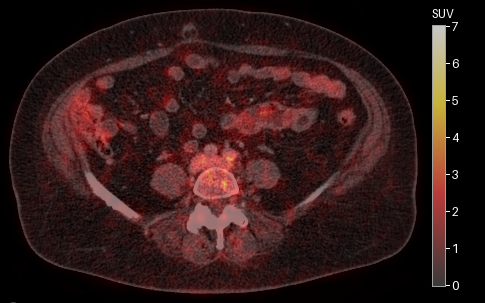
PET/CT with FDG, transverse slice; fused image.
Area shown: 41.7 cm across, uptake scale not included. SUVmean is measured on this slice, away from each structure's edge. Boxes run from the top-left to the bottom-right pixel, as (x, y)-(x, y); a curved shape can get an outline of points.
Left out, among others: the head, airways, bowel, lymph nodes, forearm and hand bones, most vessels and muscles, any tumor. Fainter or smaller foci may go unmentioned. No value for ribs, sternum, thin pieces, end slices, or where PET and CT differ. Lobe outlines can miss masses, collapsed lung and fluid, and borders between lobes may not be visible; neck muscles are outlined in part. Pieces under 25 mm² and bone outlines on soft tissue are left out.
Level of the iliac crests.
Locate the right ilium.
Outline (83, 170) (90, 171) (109, 193) (138, 214) (139, 218) (128, 218) (106, 204) (104, 199) (89, 189).
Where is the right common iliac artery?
At (204, 144)-(216, 154).
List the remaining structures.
Left ilium: (297, 173)-(339, 207)
Left common iliac artery: (222, 148)-(238, 160)
Left psoas: (245, 160)-(278, 188); SUVmean 0.9
Left deep back muscles: (227, 217)-(281, 260); SUVmean 0.9
Left common iliac vein: (205, 155)-(235, 170)
Right psoas: (154, 164)-(186, 196); SUVmean 1.0
Vertebrae (parts of two levels): (194, 168)-(237, 199) and outline (228, 206) (233, 208) (239, 222) (231, 221) (222, 228) (224, 239) (222, 247) (218, 248) (215, 226) (209, 228) (200, 225) (194, 232) (194, 223) (203, 210) (220, 219) and (186, 206)-(202, 232) and (238, 216)-(247, 225); SUVmean 2.1
Right common iliac vein: (188, 155)-(206, 174); SUVmean 2.5
Right deep back muscles: (153, 218)-(213, 262); SUVmean 0.9